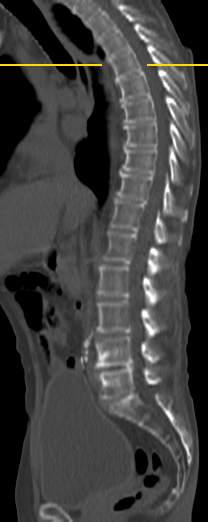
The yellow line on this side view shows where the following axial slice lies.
The slice is at T6.
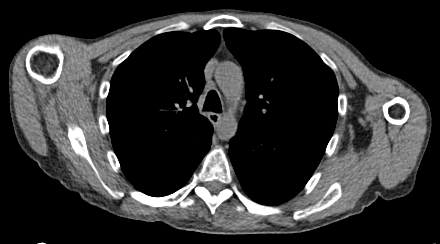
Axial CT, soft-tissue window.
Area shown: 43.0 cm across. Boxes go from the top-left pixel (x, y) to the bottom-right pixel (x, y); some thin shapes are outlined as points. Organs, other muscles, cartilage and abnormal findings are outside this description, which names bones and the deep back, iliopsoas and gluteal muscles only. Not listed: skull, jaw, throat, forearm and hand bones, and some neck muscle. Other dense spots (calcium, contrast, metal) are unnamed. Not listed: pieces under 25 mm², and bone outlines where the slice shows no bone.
[{"structure": "T6 vertebra", "location": "(200, 148) to (230, 183) and outline (195, 189) (208, 192) (211, 196) (225, 195) (230, 190) (231, 195) (221, 201) (212, 212) (209, 205) (197, 194)"}, {"structure": "part of T7", "location": "(181, 199) to (193, 204) and (220, 190) to (228, 194) and (197, 187) to (206, 192)"}, {"structure": "left 2nd rib", "location": "(272, 22) to (300, 38)"}, {"structure": "left 3rd rib", "location": "(321, 55) to (336, 69)"}, {"structure": "left 4th rib", "location": "(338, 95) to (345, 115)"}, {"structure": "left 5th rib", "location": "(326, 135) to (337, 155)"}, {"structure": "left 6th rib", "location": "(306, 173) to (319, 192)"}, {"structure": "left 7th rib", "location": "outline (233, 186) (254, 204) (277, 209) (277, 211) (268, 214) (251, 212) (233, 189)"}, {"structure": "right 2nd rib", "location": "(157, 25) to (177, 32)"}, {"structure": "right 3rd rib", "location": "(114, 52) to (129, 64)"}, {"structure": "right 4th rib", "location": "(100, 82) to (108, 97)"}, {"structure": "right 5th rib", "location": "(100, 116) to (108, 134)"}, {"structure": "right 6th rib", "location": "(107, 152) to (119, 172)"}, {"structure": "right 7th rib", "location": "outline (195, 175) (198, 181) (196, 185) (184, 198) (171, 205) (155, 206) (132, 195) (139, 192) (152, 198) (162, 198) (189, 185)"}, {"structure": "sternum", "location": "(204, 15) to (242, 29)"}, {"structure": "left humerus", "location": "(383, 97) to (409, 124)"}, {"structure": "right humerus", "location": "(26, 44) to (63, 83)"}, {"structure": "left scapula", "location": "outline (335, 182) (340, 185) (340, 195) (336, 200) (318, 211) (300, 218) (295, 217) (296, 211) (313, 206)"}, {"structure": "right scapula", "location": "outline (70, 124) (77, 125) (80, 128) (88, 155) (100, 179) (112, 191) (120, 192) (121, 195) (114, 197) (103, 185) (90, 164) (74, 151) (69, 137)"}, {"structure": "left deep back muscles", "location": "(217, 202) to (246, 223)"}, {"structure": "right deep back muscles", "location": "(180, 201) to (206, 218)"}]